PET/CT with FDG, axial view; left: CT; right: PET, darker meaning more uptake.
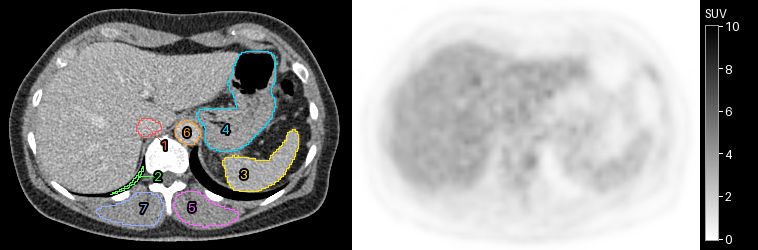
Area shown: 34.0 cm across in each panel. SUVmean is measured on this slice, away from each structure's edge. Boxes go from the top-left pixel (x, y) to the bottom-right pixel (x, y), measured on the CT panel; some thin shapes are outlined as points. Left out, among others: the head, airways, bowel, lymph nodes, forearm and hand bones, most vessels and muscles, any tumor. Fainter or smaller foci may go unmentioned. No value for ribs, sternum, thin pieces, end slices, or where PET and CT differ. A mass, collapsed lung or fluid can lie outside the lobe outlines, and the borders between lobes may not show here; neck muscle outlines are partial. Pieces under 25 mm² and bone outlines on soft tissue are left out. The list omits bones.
Lower chest and upper abdomen.
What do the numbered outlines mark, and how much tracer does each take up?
1: inferior vena cava, SUVmean about 2.6
2: right lower lobe
3: spleen, SUVmean about 2.2
4: stomach, SUVmean about 1.4
5: left deep back muscles, SUVmean about 0.9
6: aorta, SUVmean about 2.3
7: right deep back muscles, SUVmean about 1.0
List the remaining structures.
Liver: (36, 42) to (238, 191); SUVmean about 3.0
Left lower lobe: outline (193, 149) (201, 170) (216, 185) (241, 194) (271, 193) (251, 199) (229, 198) (215, 193) (193, 173) (190, 165)
Portal and splenic vein: (141, 82) to (151, 97)